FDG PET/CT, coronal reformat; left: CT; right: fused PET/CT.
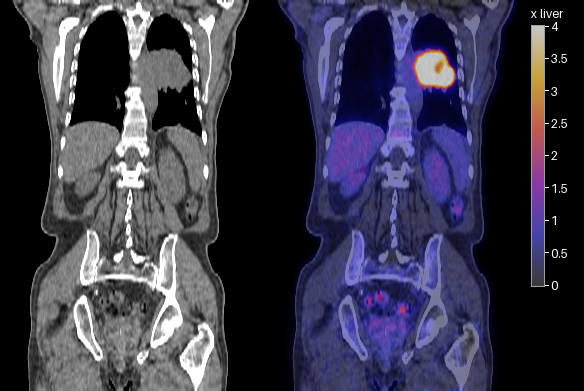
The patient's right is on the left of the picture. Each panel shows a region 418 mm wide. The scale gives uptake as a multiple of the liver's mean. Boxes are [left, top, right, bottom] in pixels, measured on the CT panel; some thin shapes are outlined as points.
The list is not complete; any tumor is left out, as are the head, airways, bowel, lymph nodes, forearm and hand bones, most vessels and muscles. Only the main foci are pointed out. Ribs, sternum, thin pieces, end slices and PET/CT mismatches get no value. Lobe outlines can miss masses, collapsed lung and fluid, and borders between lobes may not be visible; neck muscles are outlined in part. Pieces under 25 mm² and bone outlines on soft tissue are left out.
The plane lies in the back part of the trunk.
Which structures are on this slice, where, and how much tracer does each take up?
Outlined structures:
Urinary bladder: [120, 319, 135, 327]; peak uptake 1.2 times the liver's mean
Left kidney: [158, 150, 184, 202]; mean uptake 1.0 times the liver's
Right kidney: [76, 172, 99, 196]; mean uptake 1.1 times the liver's
Liver: [63, 122, 119, 180]; mean uptake on this slice 1.0 times the whole liver's mean
Left lower lobe: [152, 81, 200, 134]; mean uptake 0.3 times the liver's
Right lower lobe: [70, 50, 127, 130]; mean uptake 0.3 times the liver's
Left upper lobe: [147, 16, 190, 65]; mean uptake 0.3 times the liver's
Right upper lobe: [79, 13, 127, 65]; mean uptake 0.2 times the liver's
Spleen: [167, 128, 202, 190]; mean uptake 0.8 times the liver's
Aorta: [139, 81, 157, 112] and [137, 63, 144, 77]; mean uptake 0.7 times the liver's
Left deep back muscles: [133, 181, 163, 246] and [142, 0, 157, 12]; mean uptake 0.3 times the liver's
Right deep back muscles: [95, 185, 125, 249] and [117, 0, 134, 8]; mean uptake 0.3 times the liver's
Right gluteus maximus: [37, 275, 55, 331] and [47, 357, 57, 374] and [41, 335, 48, 352]; mean uptake 0.4 times the liver's
Left gluteus medius: [176, 241, 215, 321]; mean uptake 0.3 times the liver's
Right gluteus medius: [51, 235, 86, 296]; mean uptake 0.4 times the liver's
Left gluteus minimus: [180, 297, 192, 318]
Left hip bone: [150, 235, 182, 346]; mean uptake 0.5 times the liver's
Left inferior pubic (ischiopubic) ramus and ischium: [137, 350, 147, 365]
Right hip bone: [73, 294, 102, 359]; mean uptake 0.7 times the liver's
Right ilium: [80, 231, 98, 284]; mean uptake 0.8 times the liver's
Sacrum: [95, 260, 157, 287] and [130, 250, 145, 262] and [114, 253, 121, 262]; mean uptake 0.7 times the liver's
Right clavicle: [62, 0, 78, 2]
Left femur: [180, 322, 213, 390] and [175, 325, 179, 331]; mean uptake 0.3 times the liver's
Left scapula: outline 208,16 213,16 213,24 211,28 210,33 209,34 209,49 210,50 210,71 209,72 209,80 207,84 207,90 206,91 206,102 204,102 204,100 203,99 203,94 205,93 205,88 206,87 206,84 207,83 207,78 209,74 209,69 210,68 210,53 209,52 209,47 208,46 208,38 207,37 207,34 206,33 205,28 204,27 202,27 202,25 201,24 199,24 199,19 207,19 208,18 and [218, 0, 232, 8]; mean uptake 0.3 times the liver's
Right scapula: outline 67,16 70,19 77,19 77,24 75,27 70,28 64,41 59,99 56,99 54,90 54,53 59,43 59,25 62,19 66,19 and [50, 0, 60, 2]; mean uptake 0.5 times the liver's
Vertebrae (parts of 15 levels): [136, 3, 140, 8] and [117, 3, 121, 8] and [127, 9, 149, 15] and [128, 16, 146, 40] and [129, 38, 142, 52] and [131, 53, 138, 58] and [132, 88, 138, 90] and [128, 91, 141, 105] and [125, 106, 146, 121] and [122, 122, 146, 140] and [119, 141, 146, 155] and [111, 163, 148, 187] and [117, 178, 121, 187] and [140, 178, 143, 187] and [127, 191, 131, 205] and [125, 206, 130, 221] and [126, 225, 129, 234] and [126, 238, 132, 246]; mean uptake 0.9 times the liver's
Right ribs: [93, 6, 111, 15] and [124, 16, 127, 24] and [80, 28, 86, 37] and [74, 44, 78, 55] and [72, 63, 76, 71] and [70, 78, 75, 87] and [69, 94, 73, 102] and [66, 113, 69, 127] and [61, 138, 64, 149] and [59, 166, 61, 177]
Left ribs: [147, 16, 151, 27] and [184, 25, 191, 33] and [190, 41, 195, 49] and [192, 56, 197, 65] and [193, 69, 198, 80] and [194, 88, 198, 99] and [197, 106, 201, 118] and [202, 131, 206, 143] and [204, 166, 207, 177]
Increased uptake in the chest, left of the midline, next to the left upper lobe and the left lower lobe covers [147, 50, 190, 90] (peak above 4 times the liver's mean, the top of the scale).
There is increased uptake outside the named organs at [136, 307, 138, 312] (peak uptake 2.1 times the liver's mean).